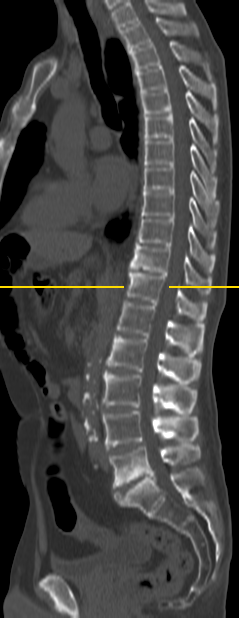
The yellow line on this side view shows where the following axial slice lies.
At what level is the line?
Level: T12.
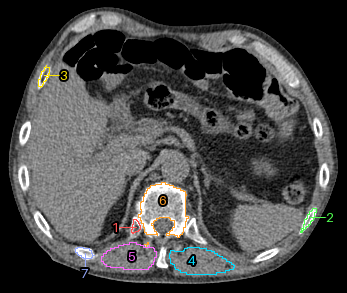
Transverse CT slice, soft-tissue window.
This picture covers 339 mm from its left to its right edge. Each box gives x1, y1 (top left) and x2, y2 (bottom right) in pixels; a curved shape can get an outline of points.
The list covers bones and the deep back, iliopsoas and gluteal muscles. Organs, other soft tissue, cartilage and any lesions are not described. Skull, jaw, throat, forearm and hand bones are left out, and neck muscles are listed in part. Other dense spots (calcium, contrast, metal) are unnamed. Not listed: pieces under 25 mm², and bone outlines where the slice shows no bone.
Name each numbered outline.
1: right 12th rib
2: left 10th rib
3: right 7th rib
4: left deep back muscles
5: right deep back muscles
6: T12 vertebra
7: right 11th rib
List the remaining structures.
Part of T11: x1=157 y1=248 x2=166 y2=267
Left 8th rib: x1=314 y1=118 x2=320 y2=135
Left 9th rib: x1=320 y1=164 x2=328 y2=186
Left 11th rib: x1=255 y1=248 x2=279 y2=261
Left 12th rib: x1=186 y1=219 x2=206 y2=243
Right 8th rib: x1=20 y1=122 x2=29 y2=143
Right 9th rib: x1=18 y1=165 x2=28 y2=189
Right 10th rib: x1=33 y1=211 x2=51 y2=237